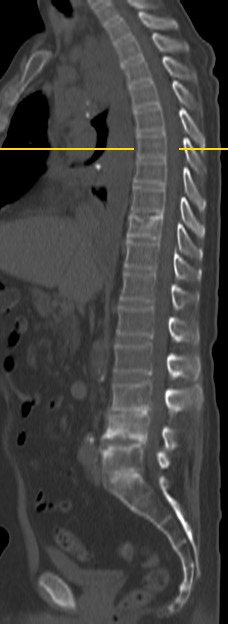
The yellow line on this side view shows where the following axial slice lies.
Level: T7.
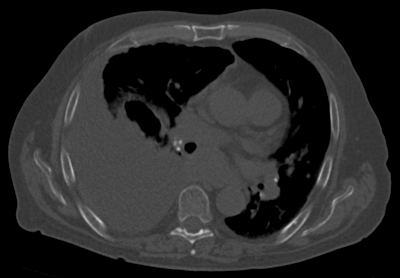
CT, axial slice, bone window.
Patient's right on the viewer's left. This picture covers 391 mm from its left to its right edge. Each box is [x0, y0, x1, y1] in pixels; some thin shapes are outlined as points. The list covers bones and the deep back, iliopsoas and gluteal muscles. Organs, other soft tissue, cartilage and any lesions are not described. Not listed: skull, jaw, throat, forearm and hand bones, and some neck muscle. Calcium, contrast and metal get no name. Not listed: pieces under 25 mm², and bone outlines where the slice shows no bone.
T7 vertebra at [178, 187, 209, 223] and [170, 228, 212, 242]. Left 4th rib at [295, 43, 307, 54]. Left 5th rib at [331, 94, 339, 139]. The left 6th rib is at [317, 159, 331, 188]. The left 7th rib is at outline 306,209 310,210 299,228 285,241 275,244 281,229. The right 5th rib is at [64, 88, 79, 125]. The right 6th rib is at [61, 149, 74, 185]. Right 7th rib: outline 78,205 93,212 105,225 106,235 113,239 104,238 94,230 81,215. Sternum: [190, 25, 226, 40]. Left scapula at [302, 186, 353, 234]. The right scapula is at [34, 154, 65, 203]. The left deep back muscles are at [197, 240, 234, 256]. Right deep back muscles at [151, 237, 186, 253].